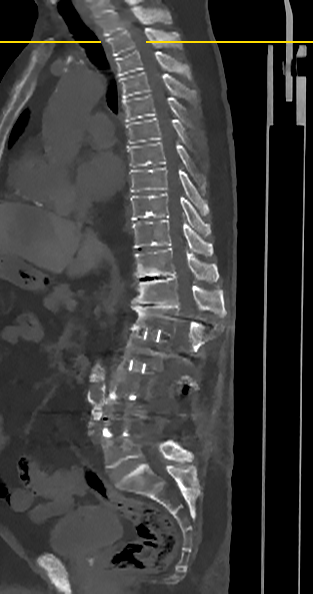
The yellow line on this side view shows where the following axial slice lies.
The slice is at T2.
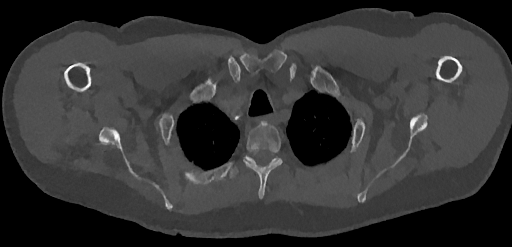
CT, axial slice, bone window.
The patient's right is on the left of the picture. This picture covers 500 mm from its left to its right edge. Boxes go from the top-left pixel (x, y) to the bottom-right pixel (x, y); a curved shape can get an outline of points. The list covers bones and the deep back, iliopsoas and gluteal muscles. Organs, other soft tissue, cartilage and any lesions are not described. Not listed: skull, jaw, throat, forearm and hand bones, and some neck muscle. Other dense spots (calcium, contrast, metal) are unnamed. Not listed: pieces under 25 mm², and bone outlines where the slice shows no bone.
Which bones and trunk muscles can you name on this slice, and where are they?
T2: (245, 125) to (280, 153) and outline (278, 162) (281, 162) (280, 165) (273, 168) (266, 177) (263, 198) (259, 199) (258, 192) (261, 187) (261, 180) (258, 174) (247, 165) (264, 169) (270, 163). Part of T3: (229, 166) to (241, 179) and (244, 157) to (254, 164) and (272, 159) to (280, 162). Left rib 1 at (311, 66) to (340, 99). The left rib 2 is at (351, 120) to (364, 151). The right rib 1 is at (191, 80) to (216, 102). Right rib 2 at (160, 114) to (173, 143). Right rib 3: (186, 162) to (233, 183). The sternum is at (238, 52) to (257, 70) and (269, 50) to (289, 67). The right clavicle is at (229, 59) to (240, 79). Left humerus at (436, 54) to (463, 82). Right humerus at (63, 62) to (89, 92). The left scapula is at outline (416, 116) (426, 116) (424, 132) (413, 137) (406, 156) (395, 167) (382, 173) (367, 189) (366, 199) (359, 201) (359, 195) (380, 172) (390, 168) (407, 151) (410, 122). Right scapula at outline (104, 128) (117, 131) (131, 170) (140, 179) (142, 177) (162, 189) (171, 207) (166, 208) (163, 195) (154, 187) (130, 175) (123, 154) (117, 148) (101, 144) (100, 133). Left paraspinal muscles: (269, 169) to (299, 196). Right paraspinal muscles at (224, 169) to (257, 196).